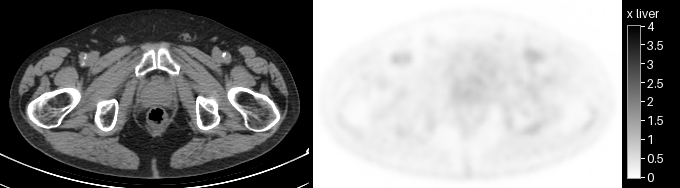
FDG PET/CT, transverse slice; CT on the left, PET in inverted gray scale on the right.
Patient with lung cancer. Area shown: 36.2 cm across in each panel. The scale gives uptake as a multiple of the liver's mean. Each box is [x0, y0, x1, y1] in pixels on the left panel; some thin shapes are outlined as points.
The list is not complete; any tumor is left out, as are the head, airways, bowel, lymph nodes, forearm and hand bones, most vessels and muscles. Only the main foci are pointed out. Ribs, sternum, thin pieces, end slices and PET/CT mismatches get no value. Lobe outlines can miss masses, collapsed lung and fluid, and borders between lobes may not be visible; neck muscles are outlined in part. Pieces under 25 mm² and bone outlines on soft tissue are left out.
The slice passes through the pelvis.
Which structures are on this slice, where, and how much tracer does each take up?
Anatomy and uptake:
- Left femoral artery: [223, 53, 230, 60]
- Right femoral artery: [79, 54, 86, 59]
- Left gluteus maximus: [173, 135, 264, 168]; mean uptake 0.3 times the liver's
- Right gluteus maximus: [44, 132, 137, 168]; mean uptake 0.3 times the liver's
- Left iliopsoas: [232, 66, 252, 84]; mean uptake 0.4 times the liver's
- Right iliopsoas: [55, 66, 75, 84]; mean uptake 0.3 times the liver's
- Left ischium: [196, 96, 219, 130]; mean uptake 0.3 times the liver's
- Left pubic bone: [157, 48, 179, 74]; mean uptake 0.6 times the liver's
- Right ischium: [95, 99, 117, 131]; mean uptake 0.3 times the liver's
- Right pubic body: [135, 50, 155, 76]; mean uptake 0.5 times the liver's
- Left femur: [227, 86, 279, 131]; mean uptake 0.2 times the liver's
- Right femur: [27, 87, 81, 128]; mean uptake 0.1 times the liver's